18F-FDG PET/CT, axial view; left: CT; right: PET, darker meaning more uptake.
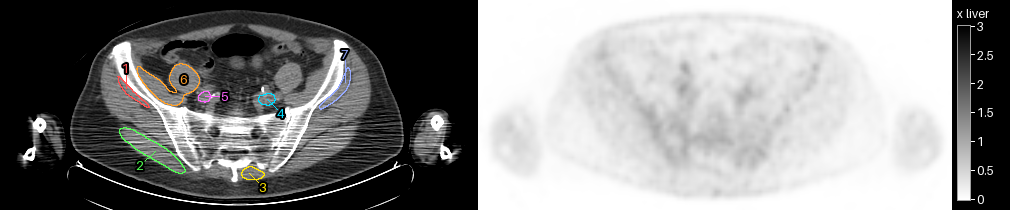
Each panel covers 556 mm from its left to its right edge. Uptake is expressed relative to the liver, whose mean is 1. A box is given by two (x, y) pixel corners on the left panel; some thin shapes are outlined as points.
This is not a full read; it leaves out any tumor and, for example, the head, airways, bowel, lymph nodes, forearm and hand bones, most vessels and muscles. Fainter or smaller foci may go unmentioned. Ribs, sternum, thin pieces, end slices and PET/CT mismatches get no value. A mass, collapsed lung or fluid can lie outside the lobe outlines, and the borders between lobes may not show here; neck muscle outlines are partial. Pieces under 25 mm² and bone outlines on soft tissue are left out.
Pelvis.
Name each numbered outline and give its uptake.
1: right gluteus minimus
2: right gluteus maximus, about 0.4 x liver
3: left paraspinal muscles, about 0.4 x liver
4: left iliac vein
5: right iliac vein
6: right iliopsoas muscle, about 0.4 x liver
7: left gluteus minimus
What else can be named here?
Left iliac artery: (275, 92)-(281, 99)
Right iliac artery: (202, 85)-(211, 90)
Right paraspinal muscles: (205, 165)-(229, 179); about 0.4 x liver
Left gluteus maximus: outline (346, 126) (352, 127) (353, 133) (339, 149) (300, 170) (284, 172) (288, 164) (313, 141); about 0.3 x liver
Left gluteus medius: outline (355, 62) (361, 64) (367, 77) (368, 90) (364, 105) (354, 115) (304, 140) (311, 122) (350, 87); about 0.3 x liver
Right gluteus medius: outline (104, 73) (109, 73) (132, 101) (158, 120) (165, 130) (167, 140) (157, 139) (110, 111) (101, 89); about 0.4 x liver
Left iliopsoas muscle: (274, 52)-(333, 105); about 0.4 x liver
Left iliac bone: outline (336, 40) (347, 46) (339, 84) (314, 108) (292, 153) (282, 165) (272, 171) (270, 169) (277, 142) (290, 121) (289, 112) (310, 102) (324, 84) (334, 62); about 0.6 x liver
Right iliac bone: outline (124, 42) (129, 44) (129, 56) (142, 84) (165, 105) (182, 109) (181, 119) (196, 154) (197, 169) (192, 169) (178, 155) (155, 107) (133, 90) (119, 73) (111, 53) (117, 45); about 0.8 x liver
Sacrum: (183, 110)-(289, 180); about 0.7 x liver